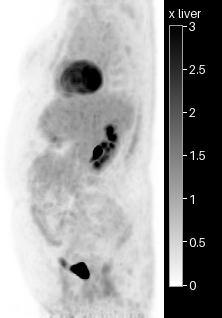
FDG PET of the trunk, maximum intensity projection, lateral view, front of the body on the left, from the shoulders to the upper thighs; darker means more uptake.
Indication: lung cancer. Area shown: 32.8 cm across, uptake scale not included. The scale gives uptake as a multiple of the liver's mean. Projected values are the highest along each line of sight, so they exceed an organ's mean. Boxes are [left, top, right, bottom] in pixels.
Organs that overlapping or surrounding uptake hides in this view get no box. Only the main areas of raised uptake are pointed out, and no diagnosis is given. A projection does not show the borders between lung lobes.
From top to bottom:
Heart: [53, 54, 105, 98]; peak above 3 times the liver's mean, the top of the scale
Liver: [39, 85, 136, 183]; projected value about 1.1 x the liver's mean
Urinary bladder: [59, 259, 91, 280]; peak above 3 times the liver's mean, the top of the scale
Kidney region: [84, 117, 126, 178]; peak above 3 times the liver's mean, the top of the scale